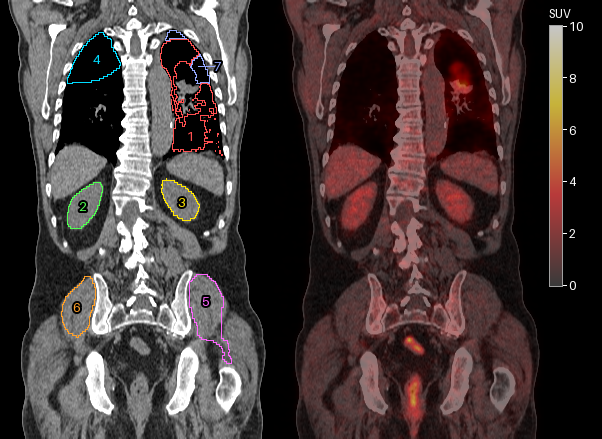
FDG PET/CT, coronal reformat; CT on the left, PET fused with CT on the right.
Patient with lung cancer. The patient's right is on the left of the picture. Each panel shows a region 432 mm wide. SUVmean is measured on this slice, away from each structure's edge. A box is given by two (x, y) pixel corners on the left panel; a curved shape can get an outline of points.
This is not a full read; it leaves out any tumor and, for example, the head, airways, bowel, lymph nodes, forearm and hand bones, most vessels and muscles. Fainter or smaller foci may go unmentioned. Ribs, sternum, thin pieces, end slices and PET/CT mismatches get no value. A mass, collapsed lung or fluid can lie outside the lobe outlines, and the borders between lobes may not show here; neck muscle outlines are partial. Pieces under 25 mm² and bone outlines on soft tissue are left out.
The plane lies in the back part of the trunk.
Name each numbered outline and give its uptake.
1: left lower lobe, SUVmean 0.7, well below the liver
2: right kidney, SUVmean 2.5, above the liver
3: left kidney, SUVmean 2.5, above the liver
4: right upper lobe, SUVmean 0.4, well below the liver
5: left gluteus medius, SUVmean 0.7
6: right gluteus medius, SUVmean 0.7
7: left upper lobe, SUVmean 0.8, below the liver
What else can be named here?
Liver: (51, 144)-(106, 198); SUVmean 2.0
Right lower lobe: (55, 68)-(123, 164); SUVmean 0.6, well below the liver
Spleen: (166, 154)-(223, 194); SUVmean 1.5, below the liver
Aorta: (147, 66)-(172, 157); SUVmean 1.2, below the liver
Left deep back muscles: (147, 227)-(183, 279) and (136, 0)-(153, 22); SUVmean 0.8
Right deep back muscles: (101, 257)-(130, 292) and (109, 0)-(127, 25); SUVmean 0.6
Left gluteus maximus: (227, 317)-(254, 372) and (216, 424)-(233, 438); SUVmean 0.8
Right gluteus maximus: (30, 315)-(61, 438); SUVmean 0.7
Right psoas: (100, 206)-(113, 243); SUVmean 1.0
Left hip bone: (166, 347)-(197, 414); SUVmean 1.1
Left ilium: (171, 270)-(191, 335); SUVmean 1.5
Right hip bone: (86, 351)-(113, 414); SUVmean 1.0
Right ilium: (92, 272)-(111, 333); SUVmean 1.5
Sacrum: (107, 304)-(156, 331) and (158, 304)-(174, 331) and (126, 296)-(134, 305) and (149, 296)-(155, 305); SUVmean 1.1
Right clavicle: (53, 0)-(71, 5)
Left femur: (216, 366)-(240, 412); SUVmean 0.4
Left scapula: outline (205, 0) (215, 0) (216, 2) (214, 10) (218, 37) (226, 54) (228, 74) (230, 77) (234, 77) (235, 98) (232, 104) (228, 104) (228, 79) (222, 63) (221, 49) (216, 32) (212, 24) (204, 16) (199, 16) (195, 12) (202, 7); SUVmean 0.9
Right scapula: outline (49, 24) (64, 24) (64, 29) (59, 30) (52, 43) (47, 73) (46, 102) (48, 115) (43, 117) (42, 105) (46, 91) (46, 73) (51, 46) (51, 38) (48, 31) and (32, 0)-(43, 3); SUVmean 1.0
Vertebrae (parts of 18 levels): (128, 0)-(132, 1) and (128, 6)-(136, 14) and (126, 19)-(141, 29) and (138, 23)-(155, 38) and (114, 26)-(130, 42) and (139, 39)-(146, 57) and (124, 41)-(130, 57) and (123, 60)-(146, 74) and (124, 77)-(144, 91) and (123, 92)-(146, 106) and (122, 107)-(146, 121) and (121, 122)-(147, 136) and (116, 137)-(150, 155) and (114, 154)-(150, 175) and (112, 174)-(148, 194) and (112, 197)-(130, 215) and (133, 197)-(146, 211) and (133, 218)-(147, 249) and (117, 221)-(130, 249) and (142, 236)-(147, 247) and (119, 238)-(125, 250) and (128, 246)-(147, 267) and (100, 248)-(104, 254) and (150, 257)-(153, 260) and (125, 263)-(127, 267) and (135, 265)-(147, 282) and (134, 281)-(156, 295); SUVmean 1.6
Right ribs: (104, 28)-(113, 35) and (114, 41)-(122, 50) and (71, 43)-(80, 55) and (120, 54)-(125, 65) and (64, 64)-(70, 74) and (58, 83)-(64, 95) and (55, 99)-(61, 110) and (54, 114)-(60, 125) and (53, 129)-(58, 142) and (49, 154)-(53, 166) and (46, 184)-(50, 194) and (51, 216)-(54, 226) and (64, 242)-(66, 245)
Left ribs: (156, 24)-(169, 33) and (184, 30)-(198, 42) and (150, 39)-(158, 48) and (203, 53)-(210, 65) and (147, 54)-(151, 63) and (210, 71)-(216, 82) and (215, 88)-(221, 98) and (218, 105)-(223, 115) and (220, 122)-(224, 134) and (224, 146)-(227, 160) and (227, 182)-(230, 192) and (219, 219)-(223, 228) and (204, 231)-(209, 234)
There is a focus of increased uptake in the left lung field, in or next to the left lower lobe (peak SUV 4.9 in this picture), at (177, 64)-(195, 93).
There is increased uptake outside the named organs at (135, 381)-(143, 406), (139, 345)-(146, 350) and (133, 338)-(138, 342) (highest among them: peak SUV 6.6 in this picture).